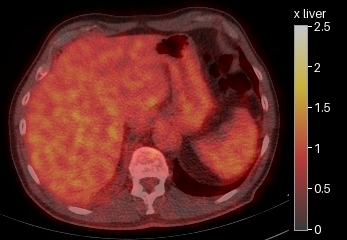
PET/CT with FDG, transverse slice; PET fused with CT.
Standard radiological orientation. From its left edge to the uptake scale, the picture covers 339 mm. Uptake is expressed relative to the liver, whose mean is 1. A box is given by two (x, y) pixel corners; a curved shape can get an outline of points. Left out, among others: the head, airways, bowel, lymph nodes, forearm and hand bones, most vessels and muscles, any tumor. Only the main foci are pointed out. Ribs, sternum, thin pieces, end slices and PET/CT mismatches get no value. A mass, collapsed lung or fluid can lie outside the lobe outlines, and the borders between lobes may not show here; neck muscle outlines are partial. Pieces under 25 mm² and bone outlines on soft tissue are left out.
Level of the lung bases and upper abdomen.
| Structure | Location | Uptake |
|---|---|---|
| liver | (26, 34)-(168, 201) | mean uptake on this slice 1.0 times the whole liver's mean |
| left lower lobe | outline (175, 162) (189, 179) (212, 188) (234, 185) (242, 180) (223, 193) (188, 193) (175, 182) and (242, 56)-(257, 91) | - |
| spleen | (192, 107)-(257, 178) | mean uptake 1.0 times the liver's |
| stomach | (156, 33)-(211, 134) | mean uptake 0.8 times the liver's |
| aorta | (152, 126)-(178, 151) | mean uptake 0.8 times the liver's |
| left deep back muscles | (156, 193)-(207, 217) | mean uptake 0.3 times the liver's |
| right deep back muscles | (102, 195)-(143, 219) | mean uptake 0.4 times the liver's |
| vertebrae (parts of two levels) | (129, 147)-(167, 192) and outline (139, 191) (148, 195) (156, 191) (162, 192) (153, 199) (151, 203) (151, 213) (147, 213) (148, 207) (145, 201) (134, 194) | - |
| right ribs | (36, 69)-(45, 79) and (22, 92)-(28, 104) and (20, 119)-(24, 134) and (28, 165)-(38, 183) and (69, 207)-(90, 213) | - |
| left ribs | (253, 67)-(261, 79) and (262, 96)-(267, 110) and (262, 136)-(268, 153) and (217, 190)-(236, 202) | - |